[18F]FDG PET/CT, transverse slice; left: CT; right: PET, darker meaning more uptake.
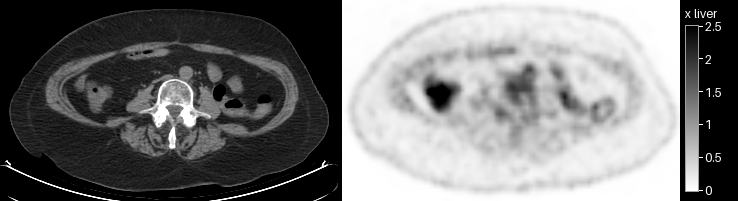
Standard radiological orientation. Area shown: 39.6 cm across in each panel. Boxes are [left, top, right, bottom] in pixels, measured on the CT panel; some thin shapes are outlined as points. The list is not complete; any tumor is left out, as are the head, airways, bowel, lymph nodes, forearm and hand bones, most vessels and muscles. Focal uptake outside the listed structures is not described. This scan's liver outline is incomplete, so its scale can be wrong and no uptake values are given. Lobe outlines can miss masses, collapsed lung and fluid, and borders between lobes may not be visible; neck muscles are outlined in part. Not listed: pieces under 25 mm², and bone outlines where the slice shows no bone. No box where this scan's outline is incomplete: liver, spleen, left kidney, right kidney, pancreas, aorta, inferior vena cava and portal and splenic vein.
Abdominal level.
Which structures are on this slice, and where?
Structures:
Left deep back muscles: [179, 126, 222, 158]
Right deep back muscles: [122, 121, 166, 154]
Left psoas: [199, 88, 219, 117]
Right psoas: [128, 87, 151, 111]
Vertebrae (parts of two levels): outline 172,79 189,86 192,106 209,117 199,115 191,125 189,119 181,115 184,108 181,105 167,104 164,107 168,114 162,113 158,116 157,126 150,113 141,112 156,103 160,87 and [158, 115, 165, 126] and [184, 117, 189, 125] and [169, 128, 174, 147]